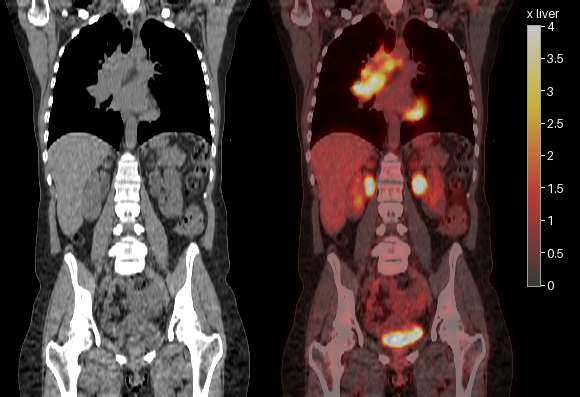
[18F]FDG PET/CT, coronal slice; left: CT; right: fused PET/CT.
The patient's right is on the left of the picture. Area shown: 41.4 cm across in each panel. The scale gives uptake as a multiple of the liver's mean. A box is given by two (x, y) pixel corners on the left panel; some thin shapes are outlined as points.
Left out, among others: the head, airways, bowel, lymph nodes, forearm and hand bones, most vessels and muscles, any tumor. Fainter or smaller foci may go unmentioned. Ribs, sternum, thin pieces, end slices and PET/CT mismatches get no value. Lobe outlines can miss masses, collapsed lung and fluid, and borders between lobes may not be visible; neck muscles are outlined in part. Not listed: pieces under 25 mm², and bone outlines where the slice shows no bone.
The plane lies in the middle of the trunk.
[{"structure": "left adrenal", "location": "(143, 150)-(148, 155)"}, {"structure": "right adrenal", "location": "(108, 150)-(112, 155)"}, {"structure": "bladder", "location": "(118, 325)-(159, 349)", "uptake": "peak above the display maximum of 4 x liver"}, {"structure": "left kidney", "location": "(157, 169)-(182, 218) and (146, 159)-(153, 168)"}, {"structure": "right kidney", "location": "(82, 169)-(101, 221) and (102, 163)-(111, 168)", "uptake": "about 1.3 x liver"}, {"structure": "liver", "location": "(49, 134)-(108, 237)", "uptake": "mean uptake on this slice 1.0 times the whole liver's mean"}, {"structure": "lower lobe of the left lung", "location": "(138, 91)-(210, 143)", "uptake": "about 0.2 x liver"}, {"structure": "lower lobe of the right lung", "location": "(48, 88)-(123, 149)", "uptake": "about 0.3 x liver"}, {"structure": "middle lobe of the right lung", "location": "(82, 84)-(88, 87)"}, {"structure": "upper lobe of the left lung", "location": "(140, 19)-(205, 102)", "uptake": "about 0.2 x liver"}, {"structure": "upper lobe of the right lung", "location": "(55, 16)-(121, 87)", "uptake": "about 0.2 x liver"}, {"structure": "pancreas", "location": "(162, 150)-(185, 165)", "uptake": "about 0.7 x liver"}, {"structure": "stomach with its contents", "location": "(151, 138)-(166, 146)"}, {"structure": "heart muscle", "location": "(144, 106)-(159, 121)", "uptake": "peak above the display maximum of 4 x liver"}, {"structure": "left atrium", "location": "(115, 84)-(147, 112)", "uptake": "about 0.8 x liver"}, {"structure": "aorta", "location": "(125, 113)-(137, 146) and (132, 47)-(145, 58)", "uptake": "about 0.7 x liver"}, {"structure": "left iliac vein", "location": "outline (146, 266) (150, 266) (164, 281) (167, 291) (167, 305) (162, 302) (157, 284) (146, 274)", "uptake": "about 0.7 x liver"}, {"structure": "pulmonary artery", "location": "(136, 63)-(148, 74) and (109, 72)-(126, 83)"}, {"structure": "left gluteus medius", "location": "(193, 256)-(220, 330)", "uptake": "about 0.3 x liver"}, {"structure": "right gluteus medius", "location": "(44, 263)-(69, 343)", "uptake": "about 0.3 x liver"}, {"structure": "left gluteus minimus", "location": "outline (191, 284) (195, 284) (197, 288) (199, 302) (209, 330) (204, 330) (195, 312)"}, {"structure": "right gluteus minimus", "location": "outline (70, 294) (73, 294) (74, 297) (73, 312) (64, 337) (61, 337) (60, 340) (55, 340) (66, 312)"}, {"structure": "left psoas muscle", "location": "outline (141, 188) (145, 191) (145, 196) (164, 234) (166, 252) (163, 262) (156, 255) (154, 244) (149, 237) (146, 219) (142, 215)", "uptake": "about 0.3 x liver"}, {"structure": "left iliopsoas muscle", "location": "(168, 256)-(185, 293)"}, {"structure": "right psoas muscle", "location": "(91, 188)-(112, 262)", "uptake": "about 0.3 x liver"}, {"structure": "right iliopsoas muscle", "location": "(78, 263)-(93, 290)"}, {"structure": "left iliac bone and acetabulum", "location": "outline (190, 244) (196, 244) (198, 250) (193, 259) (190, 278) (191, 305) (196, 318) (194, 321) (190, 321) (187, 318) (186, 321) (181, 321) (180, 324) (174, 324) (172, 340) (168, 340) (168, 328) (173, 315) (176, 294) (184, 287) (187, 277) (187, 253)", "uptake": "about 0.5 x liver"}, {"structure": "left pubis", "location": "(143, 350)-(154, 362)"}, {"structure": "right iliac bone and acetabulum", "location": "outline (66, 253) (71, 253) (76, 263) (77, 283) (90, 294) (90, 315) (99, 334) (99, 346) (97, 346) (93, 333) (87, 333) (86, 330) (73, 330) (71, 322) (75, 312) (75, 291) (70, 269) (64, 258)", "uptake": "about 0.5 x liver"}, {"structure": "right pubis", "location": "(116, 353)-(125, 365)"}, {"structure": "sacrum", "location": "(115, 259)-(143, 274)", "uptake": "about 0.7 x liver"}, {"structure": "left clavicle", "location": "(162, 9)-(168, 18)"}, {"structure": "right clavicle", "location": "(80, 9)-(87, 18)"}, {"structure": "left femur", "location": "(176, 319)-(221, 396)", "uptake": "about 0.4 x liver"}, {"structure": "right femur", "location": "(46, 328)-(90, 396)", "uptake": "about 0.4 x liver"}, {"structure": "right humerus", "location": "(29, 0)-(48, 24)", "uptake": "about 0.3 x liver"}, {"structure": "vertebrae (parts of 8 levels)", "location": "(121, 0)-(139, 8) and (127, 9)-(134, 12) and (121, 153)-(134, 162) and (116, 163)-(139, 180) and (115, 181)-(139, 199) and (116, 203)-(139, 221) and (113, 225)-(121, 233) and (134, 225)-(143, 233) and (124, 238)-(139, 243) and (109, 244)-(146, 262)", "uptake": "about 0.8 x liver"}, {"structure": "right ribs", "location": "(89, 16)-(98, 24) and (72, 31)-(78, 37) and (59, 47)-(63, 55) and (54, 63)-(58, 71) and (51, 78)-(55, 87) and (49, 97)-(52, 105) and (45, 113)-(49, 121) and (45, 131)-(47, 143) and (43, 150)-(46, 162) and (48, 175)-(50, 183)"}, {"structure": "left ribs", "location": "(164, 16)-(173, 27) and (185, 34)-(189, 40) and (197, 50)-(200, 58) and (202, 63)-(205, 71) and (205, 75)-(208, 83) and (206, 91)-(210, 99) and (209, 106)-(213, 118) and (210, 125)-(213, 137) and (212, 144)-(215, 155) and (210, 172)-(212, 180)"}]
Increased uptake in or close to the left kidney lies at (149, 175)-(164, 193); peak above the display maximum of 4 x liver. On PET there is increased uptake at (93, 197)-(98, 205) and (101, 175)-(111, 196), in or next to the right kidney (brightest of these: peak above the display maximum of 4 x liver).
An area of increased uptake lies in the chest, right of the midline, next to the upper lobe of the right lung and the lower lobe of the right lung, covering (89, 47)-(139, 99); peak above the display maximum of 4 x liver.